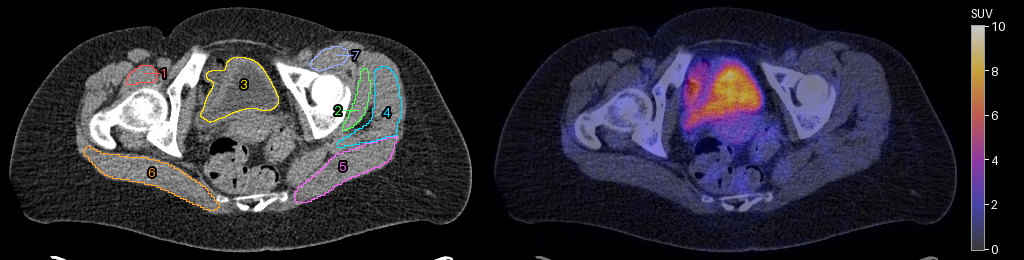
[18F]FDG PET/CT, axial view; CT on the left, PET fused with CT on the right.
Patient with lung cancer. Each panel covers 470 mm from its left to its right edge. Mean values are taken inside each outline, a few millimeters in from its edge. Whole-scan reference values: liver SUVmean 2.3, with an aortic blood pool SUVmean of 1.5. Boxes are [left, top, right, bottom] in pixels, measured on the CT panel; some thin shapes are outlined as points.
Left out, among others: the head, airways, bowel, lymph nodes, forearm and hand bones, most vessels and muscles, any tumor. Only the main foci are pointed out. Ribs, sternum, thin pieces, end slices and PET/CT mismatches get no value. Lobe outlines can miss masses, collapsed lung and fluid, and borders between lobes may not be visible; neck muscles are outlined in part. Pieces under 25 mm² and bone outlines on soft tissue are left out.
The slice passes through the pelvis.
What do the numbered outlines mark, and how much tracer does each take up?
1: right iliopsoas, SUVmean 0.7
2: left gluteus minimus, SUVmean 0.7
3: urinary bladder, peak SUV 9.2 in this picture
4: left gluteus medius, SUVmean 0.8
5: left gluteus maximus, SUVmean 0.7
6: right gluteus maximus, SUVmean 0.7
7: left iliopsoas, SUVmean 0.7
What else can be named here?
Left external iliac or femoral artery: [305, 49, 311, 58]
Right femoral artery: [158, 59, 163, 65]
Left external iliac or femoral vein: [297, 53, 305, 62]
Right femoral vein: [164, 60, 168, 65]
Left ilium, acetabulum and superior pubic ramus: [275, 62, 350, 138]; SUVmean 1.2
Right hip bone around the acetabulum: outline 195,49 208,55 196,84 189,85 180,94 176,123 176,145 180,156 175,156 149,141 148,134 171,116 168,88 188,64; SUVmean 1.5
Sacrum: [235, 193, 287, 210] and [217, 196, 228, 203]; SUVmean 0.9
Left femur: [311, 73, 345, 107]; SUVmean 0.8
Right femur: [89, 88, 166, 148]; SUVmean 1.1